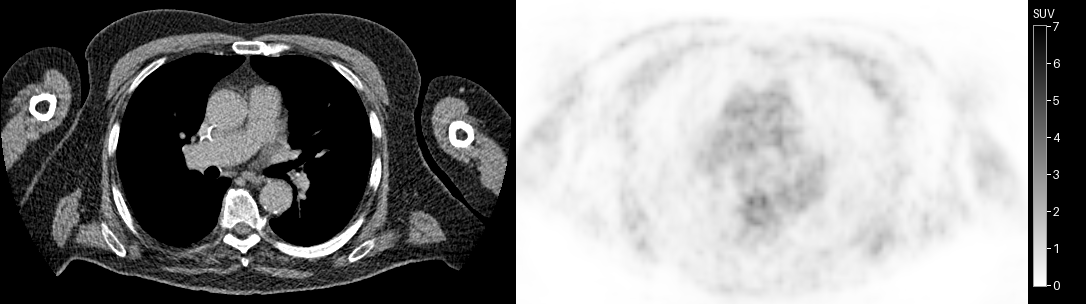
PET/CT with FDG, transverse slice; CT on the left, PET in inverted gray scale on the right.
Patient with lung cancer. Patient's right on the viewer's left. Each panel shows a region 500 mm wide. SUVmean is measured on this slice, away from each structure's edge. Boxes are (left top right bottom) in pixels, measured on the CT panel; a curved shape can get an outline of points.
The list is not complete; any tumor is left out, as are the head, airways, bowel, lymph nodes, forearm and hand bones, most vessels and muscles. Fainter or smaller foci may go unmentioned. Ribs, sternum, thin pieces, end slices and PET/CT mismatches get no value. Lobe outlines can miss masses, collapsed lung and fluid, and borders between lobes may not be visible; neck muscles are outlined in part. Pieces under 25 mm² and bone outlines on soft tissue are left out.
The slice passes through the chest.
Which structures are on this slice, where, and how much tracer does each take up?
| Structure | Location | Uptake |
|---|---|---|
| lower lobe of the left lung | (271 174 365 245) | mean SUV 0.6 |
| lower lobe of the right lung | (134 172 230 245) | mean SUV 0.6 |
| upper lobe of the left lung | (251 55 371 176) | mean SUV 0.4 |
| upper lobe of the right lung | (117 54 243 208) | mean SUV 0.4 |
| aorta | (208 89 245 127) and (260 180 291 213) | mean SUV 1.9 |
| pulmonary artery | (192 86 280 165) and (297 175 308 188) | mean SUV 1.8 |
| left paraspinal muscles | (251 246 285 267) | mean SUV 0.6 |
| right paraspinal muscles | (204 248 237 267) | mean SUV 0.6 |
| left humerus | (449 121 473 147) | mean SUV 0.6 |
| right humerus | (29 93 55 120) | mean SUV 0.8 |
| left scapula | (349 241 372 260) | - |
| right scapula | (103 226 124 255) | - |
| sternum | (232 41 265 53) | - |
| vertebrae (parts of two levels) | (224 191 260 228) and (223 235 259 251) and (241 258 247 265) | mean SUV 2.4 |
| right ribs | (131 58 163 90) and (109 124 119 154) and (114 189 136 233) | - |
| left ribs | (334 63 362 88) and (371 114 380 137) and (371 160 380 190) and (259 220 264 234) and outline 360,220 359,227 344,244 320,256 298,256 281,250 275,244 279,242 297,248 325,245 | - |